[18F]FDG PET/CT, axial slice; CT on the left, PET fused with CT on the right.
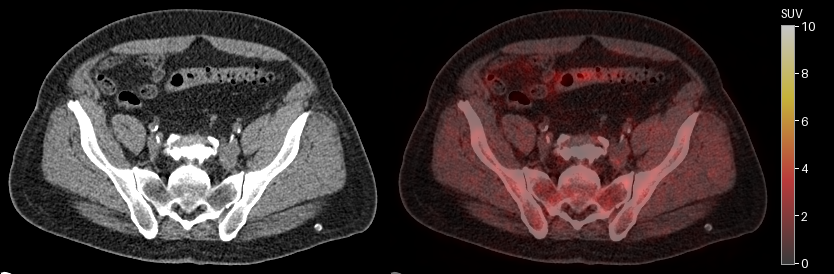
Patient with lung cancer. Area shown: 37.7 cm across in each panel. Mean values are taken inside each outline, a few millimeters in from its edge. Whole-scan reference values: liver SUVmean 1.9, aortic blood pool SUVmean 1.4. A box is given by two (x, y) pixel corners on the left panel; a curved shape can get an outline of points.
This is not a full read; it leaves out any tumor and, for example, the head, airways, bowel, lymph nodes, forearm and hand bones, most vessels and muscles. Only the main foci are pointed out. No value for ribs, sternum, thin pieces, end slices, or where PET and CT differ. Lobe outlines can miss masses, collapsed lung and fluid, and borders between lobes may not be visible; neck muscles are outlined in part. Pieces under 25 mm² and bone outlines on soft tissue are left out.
The slice passes through the pelvis.
Outlined structures:
Left iliac artery: (233, 124)-(240, 132)
Right iliac artery: (148, 122)-(158, 131)
Left iliac vein: (224, 142)-(240, 164); SUVmean 1.4, below the liver
Right iliac vein: (147, 135)-(158, 151)
Left deep back muscles: (195, 222)-(214, 238); SUVmean 0.9
Right deep back muscles: (161, 219)-(183, 238); SUVmean 1.2
Left gluteus maximus: (244, 206)-(318, 238); SUVmean 0.8
Right gluteus maximus: (68, 201)-(132, 232); SUVmean 1.0
Left gluteus medius: (253, 124)-(341, 215); SUVmean 1.3
Right gluteus medius: outline (53, 121) (63, 125) (70, 154) (84, 169) (107, 182) (120, 195) (123, 208) (107, 208) (45, 177) (42, 145) (45, 130); SUVmean 1.1
Left gluteus minimus: outline (312, 118) (321, 121) (323, 126) (309, 155) (297, 169) (279, 177) (298, 152) (302, 127); SUVmean 1.2
Right gluteus minimus: outline (64, 113) (72, 115) (81, 146) (98, 171) (85, 166) (71, 152) (62, 124); SUVmean 1.2
Left iliopsoas: (241, 101)-(301, 168); SUVmean 1.3
Right iliopsoas: (87, 102)-(144, 164); SUVmean 1.1
Left ilium: outline (302, 113) (307, 115) (294, 157) (267, 182) (238, 231) (229, 240) (222, 240) (219, 224) (242, 197) (245, 175) (263, 169) (273, 160) (288, 130); SUVmean 1.9
Right ilium: outline (70, 101) (77, 101) (86, 113) (98, 146) (107, 158) (119, 169) (135, 170) (132, 172) (135, 189) (157, 221) (154, 237) (145, 237) (139, 231) (127, 202) (110, 176) (85, 151) (81, 125) (68, 106); SUVmean 1.9
Sacrum: (135, 165)-(241, 229) and (171, 144)-(209, 161); SUVmean 2.1